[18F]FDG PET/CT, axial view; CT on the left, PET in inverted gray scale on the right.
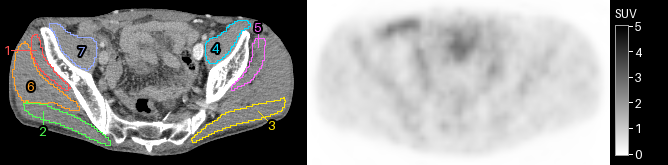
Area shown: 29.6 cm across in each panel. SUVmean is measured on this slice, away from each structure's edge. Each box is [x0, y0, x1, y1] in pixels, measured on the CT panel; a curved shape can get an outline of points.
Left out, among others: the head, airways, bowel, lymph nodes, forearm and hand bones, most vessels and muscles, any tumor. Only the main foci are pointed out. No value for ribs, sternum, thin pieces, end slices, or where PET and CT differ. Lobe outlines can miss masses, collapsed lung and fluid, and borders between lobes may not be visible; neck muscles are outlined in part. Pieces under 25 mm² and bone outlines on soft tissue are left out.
Pelvis.
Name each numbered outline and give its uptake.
1: right gluteus minimus, SUVmean 0.6
2: right gluteus maximus, SUVmean 0.6
3: left gluteus maximus, SUVmean 0.6
4: left iliopsoas, SUVmean 0.7
5: left gluteus minimus, SUVmean 0.7
6: right gluteus medius, SUVmean 0.7
7: right iliopsoas, SUVmean 0.8
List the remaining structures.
Left iliac artery: [201, 35, 207, 39]
Left iliac vein: [194, 43, 204, 59]
Right iliac vein: [98, 51, 108, 63]
Right deep back muscles: [128, 141, 137, 147]
Left gluteus medius: [221, 40, 288, 110]; SUVmean 0.7
Left ilium: outline 243,31 250,35 247,65 224,94 208,104 204,120 192,131 192,117 205,103 209,72 232,53; SUVmean 1.1
Right ilium: outline 41,27 50,29 64,57 90,74 104,100 102,130 92,122 71,84 49,63; SUVmean 1.1
Sacrum: outline 106,101 121,120 176,124 190,118 190,134 180,143 165,140 148,150 144,143 132,139 135,131 128,128 124,139 117,142 114,135 106,131; SUVmean 0.8